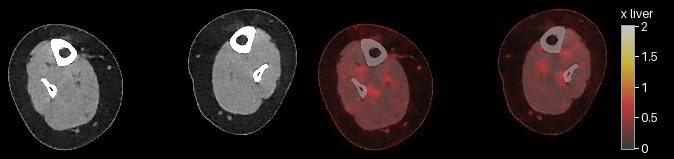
PET/CT with FDG, axial view; left: CT; right: fused PET/CT.
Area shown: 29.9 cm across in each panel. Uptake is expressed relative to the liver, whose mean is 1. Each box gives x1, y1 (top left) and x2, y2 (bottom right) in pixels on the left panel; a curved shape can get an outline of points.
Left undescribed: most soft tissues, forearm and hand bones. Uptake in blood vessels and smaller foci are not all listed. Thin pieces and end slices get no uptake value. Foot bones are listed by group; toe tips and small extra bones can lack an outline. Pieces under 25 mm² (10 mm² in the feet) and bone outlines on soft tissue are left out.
Lower legs.
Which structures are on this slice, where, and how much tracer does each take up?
On this slice:
Left fibula: x1=254 y1=64 x2=267 y2=82
Right fibula: x1=42 y1=78 x2=56 y2=97
Left tibia: x1=229 y1=25 x2=256 y2=53; about 0.1 x liver
Right tibia: x1=51 y1=38 x2=76 y2=67; about 0.1 x liver